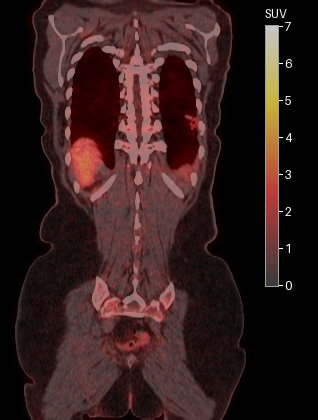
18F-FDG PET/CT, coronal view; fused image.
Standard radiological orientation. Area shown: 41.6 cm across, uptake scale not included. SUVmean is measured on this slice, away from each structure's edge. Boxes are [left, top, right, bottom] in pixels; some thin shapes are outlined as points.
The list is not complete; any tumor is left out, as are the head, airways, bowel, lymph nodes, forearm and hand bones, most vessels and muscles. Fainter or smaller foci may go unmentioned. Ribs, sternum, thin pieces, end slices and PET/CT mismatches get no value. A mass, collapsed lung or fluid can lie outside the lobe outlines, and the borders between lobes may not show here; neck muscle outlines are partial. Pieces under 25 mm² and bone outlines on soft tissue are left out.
The plane lies in the back part of the trunk.
[{"structure": "liver", "location": "[71, 139, 105, 185]", "uptake": "SUVmean 2.8"}, {"structure": "left lower lobe", "location": "[159, 56, 197, 166]", "uptake": "SUVmean 0.8"}, {"structure": "right lower lobe", "location": "[70, 51, 119, 166]", "uptake": "SUVmean 0.8"}, {"structure": "right upper lobe", "location": "[78, 47, 99, 63]"}, {"structure": "spleen", "location": "[177, 163, 190, 179]"}, {"structure": "left deep back muscles", "location": "[139, 157, 178, 297] and [139, 19, 157, 61]", "uptake": "SUVmean 0.7"}, {"structure": "right deep back muscles", "location": "[96, 169, 134, 295] and [114, 21, 134, 57] and [121, 159, 124, 166]", "uptake": "SUVmean 0.7"}, {"structure": "left gluteus maximus", "location": "[144, 292, 203, 417]", "uptake": "SUVmean 0.5"}, {"structure": "right gluteus maximus", "location": "[47, 279, 116, 419]", "uptake": "SUVmean 0.6"}, {"structure": "left ilium", "location": "[159, 281, 173, 308]", "uptake": "SUVmean 1.4"}, {"structure": "right ilium", "location": "[92, 276, 108, 310]", "uptake": "SUVmean 1.3"}, {"structure": "sacrum", "location": "[100, 283, 162, 320]", "uptake": "SUVmean 1.5"}, {"structure": "left scapula", "location": "outline 185,24 191,24 194,28 197,28 204,34 207,32 210,34 214,29 215,24 217,24 217,35 209,36 205,45 209,60 208,63 204,46 204,37 195,29 186,27"}, {"structure": "right scapula", "location": "outline 49,15 51,15 53,25 59,34 66,36 67,34 73,34 78,28 81,28 81,31 75,35 66,36 64,39 64,53 62,54 59,67 62,79 61,85 58,81 58,71 62,39 54,31 49,21"}, {"structure": "vertebrae (parts of 15 levels)", "location": "[134, 21, 136, 27] and [135, 32, 138, 38] and [134, 45, 138, 53] and [116, 49, 124, 57] and [151, 49, 155, 55] and [130, 54, 142, 65] and [118, 64, 154, 78] and [125, 75, 132, 89] and [139, 77, 152, 93] and [141, 88, 150, 106] and [125, 90, 132, 100] and [126, 103, 134, 121] and [142, 105, 150, 123] and [123, 120, 134, 140] and [142, 120, 154, 140] and [121, 139, 136, 162] and [139, 139, 155, 162] and [148, 163, 150, 168] and [134, 171, 141, 183] and [135, 193, 138, 205] and [135, 214, 139, 228] and [135, 236, 138, 243] and [134, 266, 136, 273]", "uptake": "SUVmean 1.3"}, {"structure": "right ribs", "location": "[80, 36, 103, 48] and [104, 47, 115, 53] and [71, 52, 80, 63] and [113, 60, 119, 66] and [67, 69, 73, 80] and [118, 73, 123, 81] and [66, 88, 70, 98] and [120, 88, 124, 96] and [121, 105, 125, 113] and [65, 109, 69, 119] and [119, 120, 124, 130] and [65, 127, 69, 140] and [114, 141, 121, 147] and [65, 154, 68, 164] and outline 112,174 115,175 108,188 106,188 94,200 90,200 90,195 94,195 97,191 105,186 and [74, 182, 77, 192]"}, {"structure": "left ribs", "location": "[159, 43, 189, 53] and [154, 58, 162, 66] and [186, 60, 196, 70] and [151, 73, 158, 81] and [194, 79, 199, 91] and [151, 88, 156, 96] and [197, 99, 200, 110] and [151, 103, 157, 111] and [153, 120, 160, 130] and [200, 122, 204, 136] and [156, 141, 164, 151] and [200, 146, 203, 158] and outline 161,172 164,172 171,180 173,185 183,193 183,198 178,196 165,183 and [192, 174, 196, 185]"}]